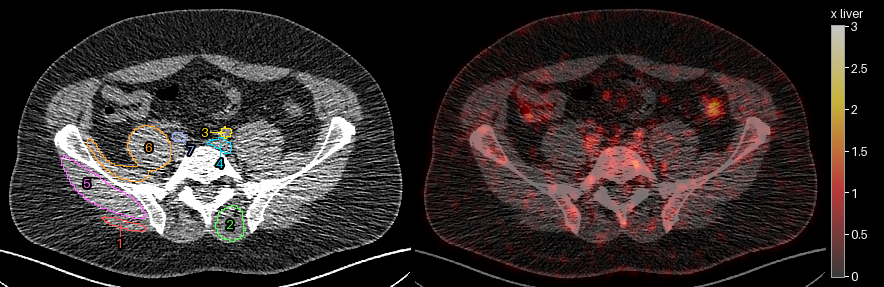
FDG PET/CT, axial view; left: CT; right: fused PET/CT.
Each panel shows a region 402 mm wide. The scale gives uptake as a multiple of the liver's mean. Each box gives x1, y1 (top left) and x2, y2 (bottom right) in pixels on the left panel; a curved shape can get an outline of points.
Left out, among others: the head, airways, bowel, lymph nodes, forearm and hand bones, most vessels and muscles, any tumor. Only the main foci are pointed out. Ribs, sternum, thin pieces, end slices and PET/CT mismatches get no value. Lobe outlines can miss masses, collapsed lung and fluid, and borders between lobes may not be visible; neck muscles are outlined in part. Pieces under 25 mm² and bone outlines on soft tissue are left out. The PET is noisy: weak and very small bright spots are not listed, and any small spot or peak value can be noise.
Pelvis.
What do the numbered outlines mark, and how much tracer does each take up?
1: right gluteus maximus
2: left paraspinal muscles, about 0.2 x liver
3: left iliac artery
4: left iliac vein
5: right gluteus medius, about 0.2 x liver
6: right iliopsoas muscle, about 0.1 x liver
7: right iliac artery
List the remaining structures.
Right iliac vein: x1=171 y1=142 x2=182 y2=156
Right paraspinal muscles: x1=169 y1=205 x2=202 y2=241; about 0.2 x liver
Left gluteus maximus: x1=275 y1=214 x2=303 y2=225
Left gluteus medius: outline 344,146 348,148 347,162 339,181 325,196 297,210 269,215 269,206 275,197; about 0.2 x liver
Left iliopsoas muscle: x1=232 y1=122 x2=328 y2=176; about 0.2 x liver
Left iliac bone: outline 335,115 353,126 350,141 280,188 266,203 263,219 251,233 246,214 260,190 261,180 280,179 307,165 323,145; about 0.5 x liver
Right iliac bone: outline 69,123 77,126 89,154 106,171 126,183 148,183 154,201 165,212 162,235 151,225 149,214 136,196 55,144 55,135; about 0.5 x liver
Sacrum: x1=241 y1=182 x2=259 y2=198 and x1=149 y1=185 x2=168 y2=199
Vertebra: x1=167 y1=146 x2=239 y2=188 and x1=215 y1=189 x2=231 y2=207 and outline 184,192 190,192 191,198 195,202 211,209 210,222 204,221 203,214 197,208 186,204 181,199; about 0.7 x liver